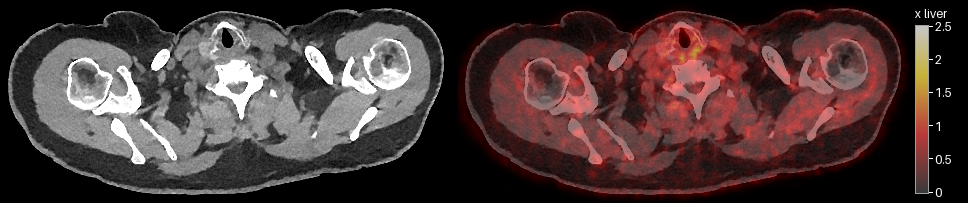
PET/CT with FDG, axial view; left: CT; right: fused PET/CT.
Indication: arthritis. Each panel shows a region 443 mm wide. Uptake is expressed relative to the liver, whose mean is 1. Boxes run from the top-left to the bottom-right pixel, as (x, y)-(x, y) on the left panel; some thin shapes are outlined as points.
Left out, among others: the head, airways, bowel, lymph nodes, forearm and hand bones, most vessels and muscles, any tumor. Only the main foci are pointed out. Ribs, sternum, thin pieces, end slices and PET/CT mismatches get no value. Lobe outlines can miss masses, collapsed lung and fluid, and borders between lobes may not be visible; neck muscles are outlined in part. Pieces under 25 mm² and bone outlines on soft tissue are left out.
The slice passes through the lower neck.
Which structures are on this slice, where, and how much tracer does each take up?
The left thyroid lobe is at (247, 38)-(250, 47). The right thyroid lobe is at (199, 39)-(216, 60). Left deep back muscles (part) (247, 97)-(271, 133): mean uptake 0.5 times the liver's. The right deep back muscles (part) are at (209, 102)-(234, 136), mean uptake 0.6 times the liver's. Left clavicle (303, 44)-(333, 83): mean uptake 0.3 times the liver's. Right clavicle: (153, 48)-(170, 69). The left humerus is at (363, 38)-(410, 89), mean uptake 0.2 times the liver's. Right humerus, (67, 58)-(112, 109), mean uptake 0.3 times the liver's. Left scapula, (339, 56)-(379, 93) and outline (369, 107) (376, 108) (376, 115) (359, 130) (356, 140) (349, 140) (366, 108), mean uptake 0.4 times the liver's. The right scapula is at outline (122, 67) (126, 68) (140, 98) (135, 116) (169, 144) (175, 159) (167, 155) (152, 133) (130, 121) (133, 141) (144, 157) (143, 164) (134, 163) (131, 159) (133, 148) (111, 130) (111, 117) (107, 113) (91, 112) (91, 108) (97, 107) (107, 97) (108, 91) (119, 98) (128, 92) (127, 81) (119, 72), mean uptake 0.6 times the liver's. The vertebrae (parts of three levels) are at (224, 61)-(238, 67) and (205, 64)-(266, 113) and (268, 88)-(276, 98), mean uptake 0.6 times the liver's.
A focus of increased uptake lies in the lower neck, near the midline, in front of the spine, at (235, 48)-(242, 57); peak uptake 1.6 times the liver's mean.